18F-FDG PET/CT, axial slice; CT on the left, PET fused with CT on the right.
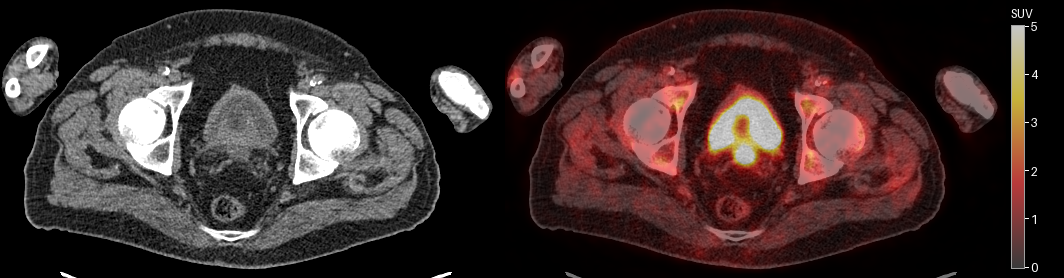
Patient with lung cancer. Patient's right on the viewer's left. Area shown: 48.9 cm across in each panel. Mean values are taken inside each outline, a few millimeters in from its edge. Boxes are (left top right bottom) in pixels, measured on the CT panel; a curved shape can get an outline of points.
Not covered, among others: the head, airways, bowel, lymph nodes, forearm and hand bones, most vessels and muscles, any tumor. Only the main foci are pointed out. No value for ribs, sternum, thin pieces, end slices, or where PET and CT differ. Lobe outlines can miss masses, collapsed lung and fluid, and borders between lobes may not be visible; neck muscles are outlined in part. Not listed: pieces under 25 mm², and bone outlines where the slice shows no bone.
The slice passes through the pelvis.
On this slice:
Bladder: (204 87 277 149); peak above the display maximum of SUV 5
Left femoral artery: (311 74 325 84)
Right femoral artery: (158 67 168 75)
Left external iliac or femoral vein: (298 77 310 90)
Right femoral vein: (169 68 180 81)
Left gluteus maximus: (255 190 407 244); mean SUV 0.6
Right gluteus maximus: outline 61,173 70,173 98,184 157,194 187,214 203,234 202,243 178,240 130,213 61,203 52,193 55,179; mean SUV 0.6
Left gluteus medius: (363 179 390 193)
Right gluteus medius: (58 122 103 175); mean SUV 1.1
Left gluteus minimus: (357 151 374 169)
Right gluteus minimus: (91 130 130 163); mean SUV 0.8
Left iliopsoas muscle: (320 84 370 112); mean SUV 0.8
Right iliopsoas muscle: (109 68 159 89); mean SUV 0.8
Left iliac bone, acetabulum and superior pubic ramus: (289 91 337 184); mean SUV 1.7
Right iliac bone, acetabulum and superior pubic ramus: (129 82 191 175); mean SUV 1.6
Sacrum: (201 225 256 240)
Left femur: (308 108 359 161); mean SUV 0.9
Right femur: (117 97 165 145); mean SUV 0.7
Increased uptake in or close to the bladder lies at (204 98 275 164); peak above the display maximum of SUV 5.